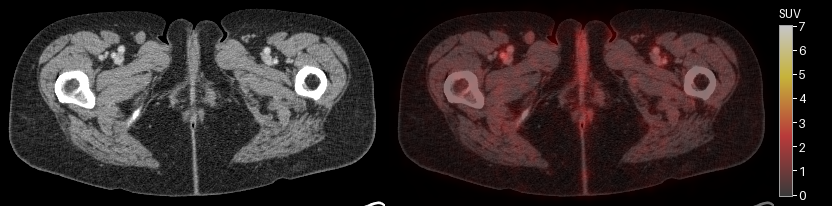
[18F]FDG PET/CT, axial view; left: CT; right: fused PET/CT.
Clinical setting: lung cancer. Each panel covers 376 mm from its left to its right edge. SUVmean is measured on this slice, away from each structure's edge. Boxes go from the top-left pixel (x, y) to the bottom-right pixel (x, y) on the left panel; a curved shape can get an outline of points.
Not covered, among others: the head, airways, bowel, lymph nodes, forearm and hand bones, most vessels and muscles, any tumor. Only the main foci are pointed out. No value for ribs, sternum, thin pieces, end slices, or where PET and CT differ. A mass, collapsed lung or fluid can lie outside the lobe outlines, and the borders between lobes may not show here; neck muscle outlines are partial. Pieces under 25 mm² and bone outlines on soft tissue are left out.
Level of the upper thighs, below the pelvic bones.
Anatomy and uptake:
- Left gluteus maximus: (238, 113) to (321, 163); SUVmean about 0.6
- Right gluteus maximus: (61, 116) to (154, 166); SUVmean about 0.6
- Right ischium: (127, 107) to (140, 125)
- Left femur: (295, 66) to (326, 99); SUVmean about 0.6
- Right femur: (54, 70) to (94, 108); SUVmean about 0.8